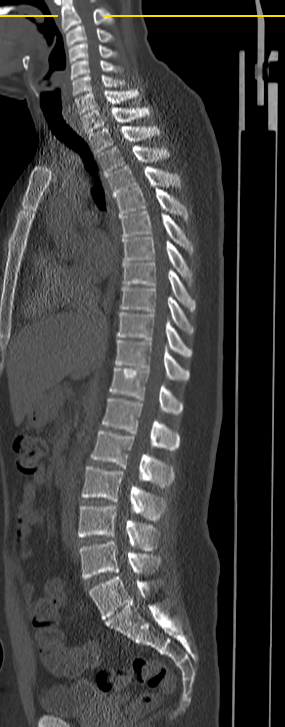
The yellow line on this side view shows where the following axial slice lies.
The line crosses the C2 vertebral body.
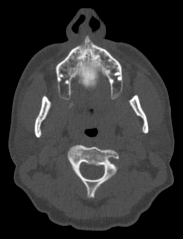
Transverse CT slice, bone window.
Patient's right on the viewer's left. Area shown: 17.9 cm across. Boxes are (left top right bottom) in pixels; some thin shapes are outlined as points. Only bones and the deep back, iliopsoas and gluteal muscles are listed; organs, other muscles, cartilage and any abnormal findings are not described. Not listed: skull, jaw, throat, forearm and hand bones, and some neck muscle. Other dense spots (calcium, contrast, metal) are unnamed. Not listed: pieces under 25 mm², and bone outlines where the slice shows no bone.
C2 at (68 145 118 197).